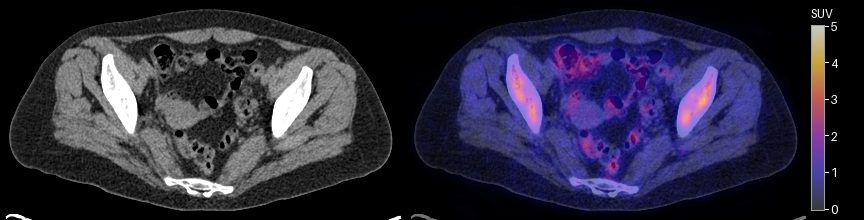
FDG PET/CT, axial slice; left: CT; right: fused PET/CT.
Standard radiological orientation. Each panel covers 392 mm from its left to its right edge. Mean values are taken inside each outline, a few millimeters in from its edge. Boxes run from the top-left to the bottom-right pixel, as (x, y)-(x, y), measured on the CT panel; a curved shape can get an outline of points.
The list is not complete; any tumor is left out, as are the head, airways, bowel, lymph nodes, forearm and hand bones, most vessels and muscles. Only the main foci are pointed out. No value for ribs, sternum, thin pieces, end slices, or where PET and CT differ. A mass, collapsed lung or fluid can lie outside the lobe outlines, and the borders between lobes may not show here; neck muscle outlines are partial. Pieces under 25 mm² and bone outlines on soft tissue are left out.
The slice passes through the pelvis.
Outlined structures:
Left iliac artery: (268, 65)-(275, 71)
Right iliac artery: (140, 59)-(147, 67)
Left iliac vein: (260, 71)-(269, 84)
Right iliac vein: (145, 65)-(155, 76)
Left gluteus maximus: outline (339, 134) (346, 135) (347, 142) (346, 147) (335, 155) (299, 165) (255, 185) (245, 184) (262, 166) (317, 140); SUVmean 0.6
Right gluteus maximus: outline (59, 114) (86, 123) (115, 140) (123, 149) (147, 163) (163, 185) (151, 185) (112, 159) (57, 138) (54, 122); SUVmean 0.5
Left gluteus medius: outline (337, 75) (346, 77) (352, 86) (352, 108) (346, 124) (340, 130) (287, 147) (285, 143) (291, 135) (330, 104); SUVmean 0.8
Right gluteus medius: outline (67, 62) (75, 63) (78, 69) (82, 93) (102, 118) (121, 133) (114, 134) (98, 122) (71, 118) (59, 110) (57, 72); SUVmean 0.8
Left gluteus minimus: outline (322, 69) (329, 69) (333, 75) (326, 99) (303, 122) (296, 124) (297, 115) (316, 90) (317, 75); SUVmean 0.8
Right gluteus minimus: outline (85, 55) (90, 55) (95, 62) (96, 81) (112, 106) (115, 118) (100, 108) (83, 82) (80, 63); SUVmean 0.8
Left iliopsoas: (267, 49)-(324, 94); SUVmean 0.8
Right iliopsoas: outline (100, 40) (112, 42) (143, 66) (144, 81) (138, 90) (128, 85) (113, 57) (97, 48); SUVmean 0.8
Left ilium: (273, 66)-(312, 136); SUVmean 2.2
Right ilium: (102, 55)-(136, 131); SUVmean 2.2
Sacrum: (164, 177)-(232, 196); SUVmean 0.9